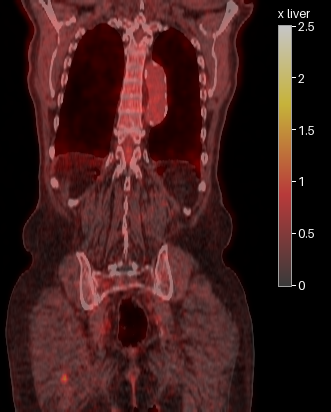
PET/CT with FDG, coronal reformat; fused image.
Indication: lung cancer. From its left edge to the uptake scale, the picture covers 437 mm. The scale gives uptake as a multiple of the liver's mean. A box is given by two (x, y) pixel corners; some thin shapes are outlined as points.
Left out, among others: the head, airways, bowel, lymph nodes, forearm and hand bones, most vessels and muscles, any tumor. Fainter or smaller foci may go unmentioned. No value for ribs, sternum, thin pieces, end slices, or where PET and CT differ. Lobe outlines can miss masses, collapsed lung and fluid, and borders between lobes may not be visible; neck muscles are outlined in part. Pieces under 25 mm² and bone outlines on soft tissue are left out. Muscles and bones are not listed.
The plane lies in the back part of the trunk.
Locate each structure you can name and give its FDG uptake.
[{"structure": "left lower lobe", "location": "(149, 34)-(200, 168)", "uptake": "mean uptake 0.3 times the liver's"}, {"structure": "right lower lobe", "location": "(55, 66)-(122, 155)", "uptake": "mean uptake 0.2 times the liver's"}, {"structure": "left upper lobe", "location": "(160, 28)-(179, 36)"}, {"structure": "right upper lobe", "location": "(72, 25)-(123, 71)", "uptake": "mean uptake 0.3 times the liver's"}, {"structure": "aorta", "location": "(145, 62)-(166, 124)", "uptake": "mean uptake 0.8 times the liver's"}]